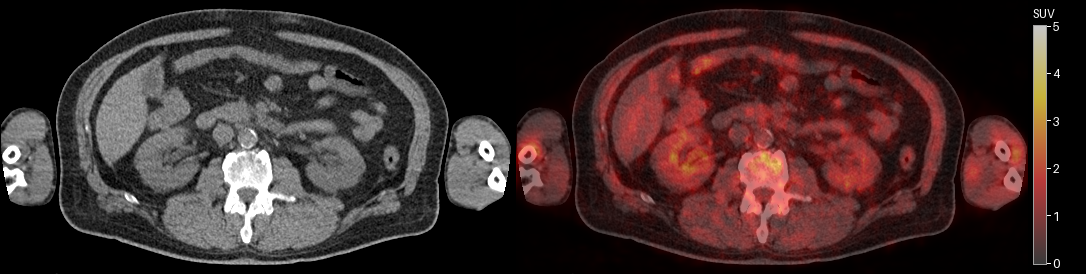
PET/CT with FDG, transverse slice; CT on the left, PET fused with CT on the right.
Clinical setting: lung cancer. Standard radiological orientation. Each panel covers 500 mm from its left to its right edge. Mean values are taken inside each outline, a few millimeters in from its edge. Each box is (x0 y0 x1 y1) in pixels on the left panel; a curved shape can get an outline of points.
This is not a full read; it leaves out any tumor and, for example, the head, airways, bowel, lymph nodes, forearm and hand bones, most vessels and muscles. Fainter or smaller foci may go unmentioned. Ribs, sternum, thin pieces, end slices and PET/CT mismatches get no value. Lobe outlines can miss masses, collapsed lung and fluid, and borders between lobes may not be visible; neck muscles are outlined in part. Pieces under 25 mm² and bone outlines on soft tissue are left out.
The slice passes through the abdomen.
Structures:
- Gallbladder: (143 65 163 96); mean SUV 1.2
- Left kidney: (306 137 365 189); mean SUV 1.5
- Right kidney: (135 127 197 189); mean SUV 1.6
- Liver: (95 56 162 163); mean SUV 1.2
- Pancreas: (212 100 253 121); mean SUV 1.3
- Aorta: (237 128 257 146); mean SUV 1.1
- IVC: (212 124 233 144); mean SUV 0.8
- Left paraspinal muscles: (255 202 333 247); mean SUV 0.8
- Right paraspinal muscles: (169 205 239 247); mean SUV 0.9
- Left psoas muscle: (272 157 300 192); mean SUV 1.1
- Right psoas muscle: (198 159 222 195); mean SUV 1.0
- Vertebrae (parts of two levels): (223 151 294 213) and outline 255,200 259,202 263,212 257,212 250,217 250,240 244,241 241,230 246,223 249,207 255,203 and (232 202 243 212); mean SUV 2.0
- Right rib: (124 193 137 203)